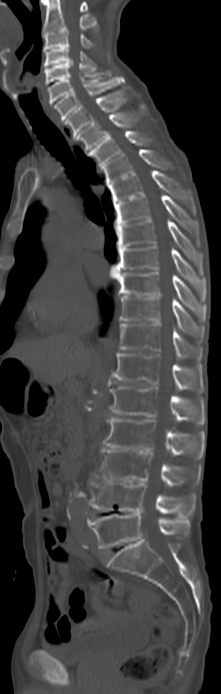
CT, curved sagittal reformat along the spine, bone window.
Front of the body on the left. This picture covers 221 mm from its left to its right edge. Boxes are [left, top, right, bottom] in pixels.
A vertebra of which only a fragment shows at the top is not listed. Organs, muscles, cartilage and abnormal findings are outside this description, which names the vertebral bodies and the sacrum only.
The vertebral bodies shown are:
- C2: [44, 0, 64, 32] (cut by the top edge)
- C3: [45, 30, 67, 47]
- C4: [46, 47, 67, 62]
- C5: [45, 64, 67, 80]
- C6: [49, 78, 70, 99]
- C7: [56, 92, 78, 114]
- T1: [68, 108, 92, 129]
- T2: [79, 124, 104, 145]
- T3: [93, 139, 119, 162]
- T4: [104, 156, 131, 179]
- T5: [109, 175, 142, 200]
- T6: [119, 197, 150, 220]
- T7: [121, 221, 156, 244]
- T8: [120, 246, 157, 269]
- T9: [119, 273, 158, 294]
- T10: [124, 298, 159, 320]
- T11: [123, 324, 159, 349]
- T12: [117, 354, 159, 382]
- L1: [113, 387, 156, 416]
- L2: [110, 420, 154, 449]
- L3: [102, 450, 151, 480]
- L4: [93, 483, 144, 510]
- L5: [97, 513, 140, 548]
- Sacrum and coccyx: [108, 537, 201, 677]